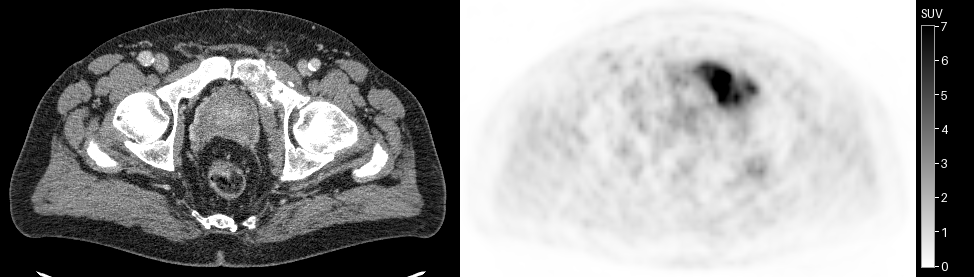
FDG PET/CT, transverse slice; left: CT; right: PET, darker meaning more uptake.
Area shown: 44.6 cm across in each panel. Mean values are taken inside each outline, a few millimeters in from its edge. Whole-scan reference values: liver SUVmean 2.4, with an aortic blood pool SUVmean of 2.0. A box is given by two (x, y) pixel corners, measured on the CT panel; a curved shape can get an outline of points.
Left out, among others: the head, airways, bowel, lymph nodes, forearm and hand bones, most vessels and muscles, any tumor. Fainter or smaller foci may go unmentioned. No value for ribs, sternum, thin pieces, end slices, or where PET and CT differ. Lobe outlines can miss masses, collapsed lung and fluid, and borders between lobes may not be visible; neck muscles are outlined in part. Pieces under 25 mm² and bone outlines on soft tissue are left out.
Pelvic level.
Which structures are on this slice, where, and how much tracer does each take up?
| Structure | Location | Uptake |
|---|---|---|
| left femoral artery | (309, 58)-(320, 70) | - |
| right femoral artery | (138, 51)-(152, 64) | - |
| left femoral vein | (298, 59)-(308, 75) | - |
| right femoral vein | (153, 54)-(168, 72) | - |
| left gluteus maximus | (258, 173)-(417, 241) | mean SUV 0.7 |
| right gluteus maximus | (41, 162)-(192, 238) | mean SUV 0.7 |
| right gluteus medius | (64, 128)-(89, 161) | mean SUV 1.2 |
| left iliopsoas muscle | (316, 70)-(351, 104) | mean SUV 1.0 |
| right iliopsoas muscle | (109, 64)-(143, 86) | mean SUV 0.7 |
| left pelvic bone | outline (244, 58) (261, 58) (275, 72) (280, 83) (309, 98) (304, 105) (296, 106) (290, 112) (289, 126) (295, 129) (303, 144) (330, 153) (333, 156) (330, 162) (306, 177) (295, 180) (280, 178) (285, 166) (285, 109) (279, 102) (270, 105) (260, 102) (252, 86) (233, 76) (234, 64) | mean SUV 1.5 outside the focus |
| right pelvic bone | outline (208, 57) (226, 58) (230, 66) (229, 77) (210, 80) (195, 94) (178, 103) (172, 141) (172, 171) (139, 159) (128, 149) (128, 141) (149, 140) (157, 135) (171, 114) (167, 101) (159, 99) (156, 90) (192, 74) | mean SUV 1.2 |
| sacrum | (193, 212)-(236, 231) and (244, 216)-(255, 228) | - |
| left femur | (293, 101)-(358, 153) and (355, 144)-(387, 177) | mean SUV 0.7 |
| right femur | (112, 92)-(168, 143) and (87, 140)-(116, 167) | mean SUV 0.7 |
Increased uptake in the left pubis covers (235, 63)-(296, 107) (peak above the display maximum of SUV 7).